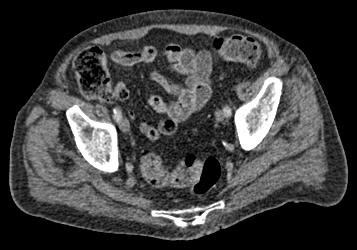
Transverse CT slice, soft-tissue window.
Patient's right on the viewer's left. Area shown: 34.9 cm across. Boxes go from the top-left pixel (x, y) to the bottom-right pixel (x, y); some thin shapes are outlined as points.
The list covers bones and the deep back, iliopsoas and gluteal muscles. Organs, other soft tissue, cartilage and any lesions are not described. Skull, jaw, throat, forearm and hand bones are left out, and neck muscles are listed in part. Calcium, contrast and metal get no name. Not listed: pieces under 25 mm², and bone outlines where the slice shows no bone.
Pelvic level.
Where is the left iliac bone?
At (235, 77) to (281, 150).
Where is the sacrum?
Outline (218, 201) (224, 205) (209, 210) (199, 223) (194, 223) (191, 217) (182, 220) (184, 225) (178, 225) (171, 217) (152, 214) (152, 211) (176, 212) (205, 208).
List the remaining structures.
Right gluteus maximus: outline (32, 177) (54, 189) (90, 189) (106, 200) (147, 212) (151, 219) (94, 216) (64, 203) (46, 202) (32, 194)
Left gluteus maximus: outline (314, 149) (321, 151) (324, 157) (321, 179) (288, 183) (245, 207) (235, 207) (232, 203) (237, 192) (278, 164) (301, 158)
Right iliac bone: (66, 106) to (117, 171)
Right iliopsoas muscle: (52, 94) to (110, 122)
Left gluteus minimus: outline (291, 83) (301, 87) (293, 117) (273, 139) (266, 140) (278, 115) (282, 113) (286, 87)
Right gluteus medius: (26, 129) to (82, 185)
Left gluteus medius: (266, 91) to (317, 160)
Left iliopsoas muscle: outline (275, 61) (284, 64) (284, 71) (268, 77) (251, 99) (240, 99) (238, 84) (261, 74)
Right gluteus minimus: outline (46, 120) (54, 121) (62, 139) (84, 158) (88, 167) (71, 162) (49, 147) (43, 134)